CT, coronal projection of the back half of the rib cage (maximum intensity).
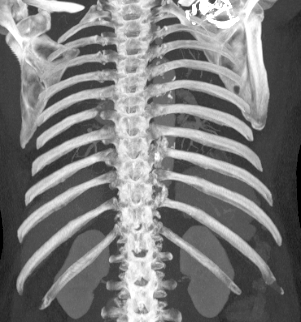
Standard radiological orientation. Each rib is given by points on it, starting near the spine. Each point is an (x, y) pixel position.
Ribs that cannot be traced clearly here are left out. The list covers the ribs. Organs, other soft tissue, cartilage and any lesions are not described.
Right rib 1: (101, 11)
Right rib 2: (103, 22) (62, 38)
Right rib 3: (104, 40) (83, 41)
Right rib 4: (104, 58) (84, 59)
Right rib 5: (104, 76) (83, 77) (61, 85)
Right rib 6: (102, 93) (82, 95) (61, 104)
Right rib 7: (82, 116) (61, 126)
Right rib 8: (103, 133) (83, 140) (63, 149)
Right rib 9: (105, 155) (84, 162) (64, 173)
Right rib 10: (106, 178) (85, 185) (65, 197)
Right rib 11: (107, 205) (87, 217) (68, 231)
Right rib 12: (110, 238) (90, 256) (70, 273)
Left rib 1: (180, 10)
Left rib 3: (162, 32) (182, 28)
Left rib 4: (163, 49) (183, 44)
Left rib 5: (162, 68) (184, 62) (204, 66)
Left rib 6: (161, 89) (182, 84) (203, 87)
Left rib 7: (161, 110) (181, 108) (202, 112)
Left rib 8: (161, 130) (182, 132) (203, 138)
Left rib 9: (163, 152) (184, 155) (205, 162)
Left rib 10: (164, 175) (185, 179) (206, 187)
Left rib 11: (165, 201) (187, 208) (208, 221)
Left rib 12: (168, 233) (190, 249) (212, 266)